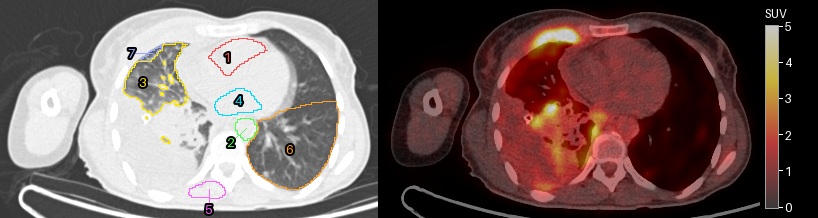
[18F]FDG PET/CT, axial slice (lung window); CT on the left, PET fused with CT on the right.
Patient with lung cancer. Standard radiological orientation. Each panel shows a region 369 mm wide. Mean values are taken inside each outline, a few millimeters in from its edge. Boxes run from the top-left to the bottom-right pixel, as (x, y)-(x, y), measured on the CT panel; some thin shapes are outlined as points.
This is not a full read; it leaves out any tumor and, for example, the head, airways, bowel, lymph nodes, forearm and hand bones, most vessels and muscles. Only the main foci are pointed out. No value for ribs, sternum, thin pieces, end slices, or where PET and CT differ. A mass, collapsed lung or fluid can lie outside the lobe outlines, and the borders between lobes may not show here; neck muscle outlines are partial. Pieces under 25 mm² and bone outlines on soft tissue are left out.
Chest.
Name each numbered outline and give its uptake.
1: right ventricle, SUVmean about 1.0
2: aorta, SUVmean about 1.4
3: right middle lobe, SUVmean about 1.4
4: left atrium, SUVmean about 1.1
5: right deep back muscles, SUVmean about 0.7
6: left lower lobe, SUVmean about 0.5
7: right upper lobe
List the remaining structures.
Right lower lobe: outline (205, 121) (211, 124) (208, 130) (207, 146) (201, 163) (195, 169) (194, 150) (189, 150) (188, 144) (195, 145) (193, 149) (196, 150) (204, 143) (197, 131) (197, 126) and (189, 99)-(205, 121)
Left upper lobe: (252, 28)-(334, 107); SUVmean about 0.3
Myocardium: outline (265, 51) (281, 53) (290, 68) (287, 95) (270, 112) (263, 112) (262, 107) (277, 97) (283, 83) (282, 67) (274, 58) (232, 77) (240, 65)
Right atrium: (182, 58)-(227, 98); SUVmean about 0.9
Left ventricle: (232, 59)-(282, 106); SUVmean about 0.9
Left deep back muscles: (234, 181)-(268, 201); SUVmean about 0.6
Right humerus: (41, 89)-(60, 115); SUVmean about 0.5
Left scapula: (335, 152)-(353, 173)
Sternum: (208, 24)-(246, 36)
Vertebrae (parts of two levels): (212, 138)-(218, 157) and (233, 163)-(243, 175) and (212, 167)-(220, 175) and (212, 175)-(242, 189)
Right ribs: (115, 68)-(125, 87) and (111, 104)-(116, 121) and (112, 131)-(119, 149) and (189, 158)-(212, 184) and (125, 164)-(134, 183) and (151, 192)-(172, 201)
Left ribs: (320, 56)-(331, 77) and (337, 95)-(342, 110) and (339, 118)-(344, 134) and (329, 145)-(338, 167) and (242, 158)-(272, 188) and (294, 179)-(319, 198)
Focal uptake in the chest, right of the midline, next to the right middle lobe, at (149, 27)-(198, 54): peak over SUV 5, where the scale ends. A focus of increased uptake lies in the chest, right of the midline, next to the right middle lobe, at (148, 100)-(177, 127); peak over SUV 5, where the scale ends. Focal uptake in the chest, near the midline, next to the right lower lobe, at (207, 114)-(221, 144): peak SUV 4.2 in this picture. Focal uptake in the chest, right of the midline, at (171, 143)-(179, 162): peak SUV 3.0 in this picture. A focus of increased uptake lies at the edge of the right lower lobe, at (195, 150)-(207, 165); peak SUV 2.9 in this picture.